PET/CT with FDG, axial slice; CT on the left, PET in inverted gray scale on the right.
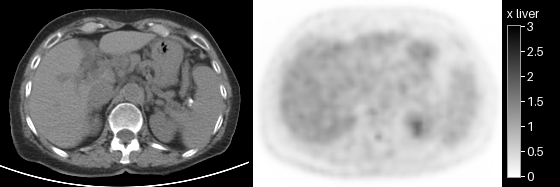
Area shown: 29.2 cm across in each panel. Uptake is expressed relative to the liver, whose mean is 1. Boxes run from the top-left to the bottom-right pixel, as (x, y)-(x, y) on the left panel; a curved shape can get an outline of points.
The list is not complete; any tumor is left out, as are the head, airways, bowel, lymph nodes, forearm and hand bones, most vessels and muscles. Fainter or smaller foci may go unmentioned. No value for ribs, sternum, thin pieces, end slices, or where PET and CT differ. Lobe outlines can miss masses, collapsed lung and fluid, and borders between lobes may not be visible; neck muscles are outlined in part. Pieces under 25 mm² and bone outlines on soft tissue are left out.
Abdomen.
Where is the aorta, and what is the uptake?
At (122, 83)-(143, 101); mean uptake 0.8 times the liver's.
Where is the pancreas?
At (112, 56)-(139, 65).
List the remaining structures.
Liver: (29, 39)-(112, 147) and (99, 30)-(153, 54); mean uptake on this slice 1.0 times the whole liver's mean
Spleen: (169, 66)-(221, 147); mean uptake 0.8 times the liver's
Left adrenal gland: (148, 93)-(159, 104)
Right ribs: (45, 34)-(59, 47) and (31, 56)-(38, 68) and (26, 82)-(30, 96) and (27, 118)-(35, 133) and (53, 148)-(67, 156)
Inferior vena cava: (89, 82)-(112, 104); mean uptake 0.8 times the liver's
Vertebrae (parts of two levels): (109, 103)-(141, 151) and (132, 139)-(139, 149) and (114, 144)-(135, 163)
Left deep back muscles: (132, 147)-(175, 166); mean uptake 0.5 times the liver's
Left kidney: (149, 112)-(173, 141)
Stomach: (149, 38)-(183, 87); mean uptake 1.0 times the liver's
Right adrenal gland: (90, 105)-(101, 109)
Right kidney: (89, 118)-(98, 132)
Right deep back muscles: (75, 149)-(119, 165); mean uptake 0.5 times the liver's
Left ribs: (192, 36)-(208, 49) and (213, 62)-(219, 72) and (221, 86)-(226, 97) and (214, 116)-(221, 132) and (151, 144)-(165, 149) and (183, 150)-(195, 156)